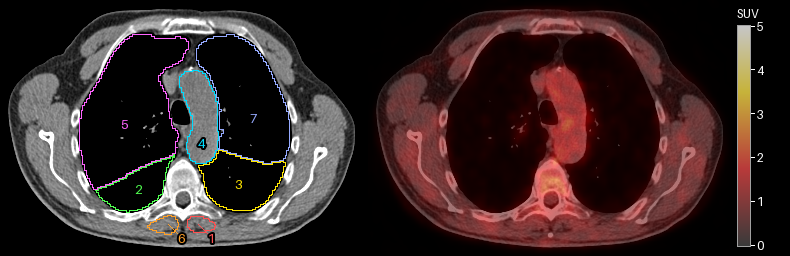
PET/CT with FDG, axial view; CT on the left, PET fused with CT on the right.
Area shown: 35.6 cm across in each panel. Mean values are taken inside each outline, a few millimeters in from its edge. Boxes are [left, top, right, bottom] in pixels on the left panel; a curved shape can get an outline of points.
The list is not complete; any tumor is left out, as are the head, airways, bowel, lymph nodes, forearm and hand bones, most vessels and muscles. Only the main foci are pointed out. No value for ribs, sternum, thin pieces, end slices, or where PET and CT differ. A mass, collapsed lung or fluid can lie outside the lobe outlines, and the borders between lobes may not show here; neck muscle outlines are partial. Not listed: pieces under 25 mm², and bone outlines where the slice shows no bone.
The slice passes through the chest.
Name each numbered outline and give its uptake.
1: left paraspinal muscles, mean SUV 0.9
2: lower lobe of the right lung, mean SUV 0.3
3: lower lobe of the left lung, mean SUV 0.3
4: aorta, mean SUV 1.6
5: upper lobe of the right lung, mean SUV 0.3
6: right paraspinal muscles, mean SUV 1.0
7: upper lobe of the left lung, mean SUV 0.3
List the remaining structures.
Left scapula: outline 317,147 324,147 327,152 316,163 311,182 302,192 289,200 276,222 269,222 268,220 275,217 280,208 308,181 314,151
Right scapula: outline 41,130 53,134 54,171 79,199 94,211 80,209 78,200 69,188 52,172 50,147 40,137
Sternum: [164, 19, 212, 33]
Vertebrae (parts of two levels): [167, 159, 195, 175] and outline 193,173 198,179 197,200 214,208 220,217 210,218 196,212 181,218 166,212 155,220 146,220 149,213 170,200 167,176 171,174 173,179 183,179; mean SUV 1.6
Right ribs: [98, 34, 126, 77] and [72, 110, 78, 126] and [72, 138, 78, 157] and [78, 171, 89, 192] and outline 165,189 166,200 145,216 134,220 116,220 104,214 104,210 120,213 145,210 160,199
Left ribs: [243, 33, 265, 57] and [287, 101, 295, 123] and [292, 138, 299, 152] and [284, 164, 292, 183] and [199, 187, 209, 203] and [250, 199, 277, 220]